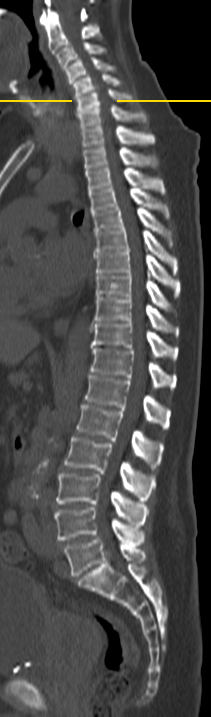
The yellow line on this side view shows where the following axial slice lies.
The slice is at C6.
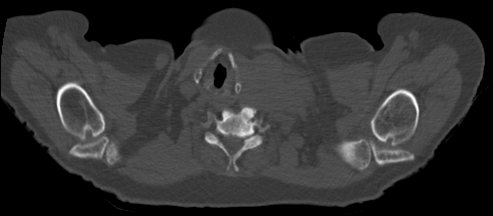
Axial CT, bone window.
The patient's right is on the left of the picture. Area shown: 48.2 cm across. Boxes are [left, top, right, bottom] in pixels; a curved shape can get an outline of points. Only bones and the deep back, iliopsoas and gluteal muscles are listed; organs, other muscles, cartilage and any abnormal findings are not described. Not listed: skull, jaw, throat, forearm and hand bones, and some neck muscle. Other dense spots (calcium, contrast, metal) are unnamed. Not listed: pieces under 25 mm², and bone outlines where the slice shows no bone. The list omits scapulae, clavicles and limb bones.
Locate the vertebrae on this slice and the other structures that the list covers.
Labeled structures:
- C6 vertebra: [202, 107, 269, 137] and outline 206,138 215,138 229,154 235,154 245,143 260,143 252,148 244,149 235,158 234,163 237,167 235,169 232,165 227,168 229,157 223,149 207,142
- Part of C7: [245, 135, 261, 142] and [206, 132, 214, 137]
- Left deep back muscles (part): [241, 149, 271, 174]
- Right deep back muscles (part): [192, 144, 223, 169]